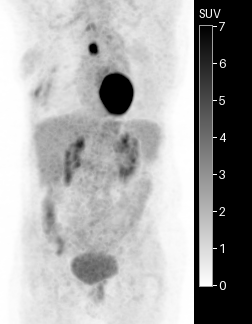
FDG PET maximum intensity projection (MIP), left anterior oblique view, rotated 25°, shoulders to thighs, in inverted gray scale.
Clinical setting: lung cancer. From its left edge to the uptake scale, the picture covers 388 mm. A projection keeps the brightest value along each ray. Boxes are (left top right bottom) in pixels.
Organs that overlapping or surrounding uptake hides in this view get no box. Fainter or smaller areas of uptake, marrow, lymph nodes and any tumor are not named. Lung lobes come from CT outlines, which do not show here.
[{"structure": "heart", "location": "(74 64 135 119)", "uptake": "peak over SUV 7, where the scale ends"}, {"structure": "liver", "location": "(32 111 110 192)", "uptake": "projected value about SUV 2.3"}, {"structure": "spleen", "location": "(115 118 162 176)", "uptake": "projected value about SUV 2.0"}, {"structure": "left kidney", "location": "(104 129 144 188)", "uptake": "peak SUV 5.8 in this picture"}, {"structure": "right kidney", "location": "(55 132 89 192)", "uptake": "peak SUV 6.1 in this picture"}, {"structure": "urinary bladder", "location": "(70 252 119 286)", "uptake": "peak SUV 4.5 in this picture"}]
There is a focus of increased uptake in the chest, near the midline (peak over SUV 7, where the scale ends), at (87 40 100 57). A focus of increased uptake lies in the right lung field, in or next to the right upper lobe, at (85 24 91 31); peak SUV 3.6 in this picture. Focal uptake in the chest, right of the midline, at (90 22 96 32): peak SUV 3.4 in this picture.